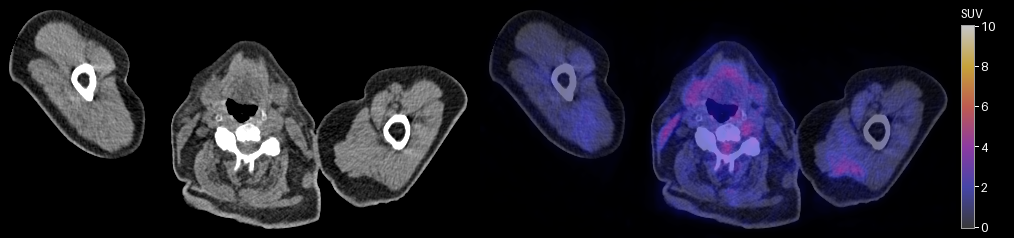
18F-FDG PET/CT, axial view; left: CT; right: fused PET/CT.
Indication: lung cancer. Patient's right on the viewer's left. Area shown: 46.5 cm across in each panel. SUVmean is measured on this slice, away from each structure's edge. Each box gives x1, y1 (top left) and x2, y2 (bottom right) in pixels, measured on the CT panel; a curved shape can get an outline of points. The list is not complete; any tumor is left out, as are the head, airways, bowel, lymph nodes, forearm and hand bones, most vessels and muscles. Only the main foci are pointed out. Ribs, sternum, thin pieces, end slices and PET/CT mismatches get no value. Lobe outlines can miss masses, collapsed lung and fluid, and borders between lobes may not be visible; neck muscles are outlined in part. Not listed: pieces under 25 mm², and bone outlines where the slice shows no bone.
The slice passes through the middle of the neck.
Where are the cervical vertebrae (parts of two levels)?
At x1=236 y1=123 x2=259 y2=139 and outline 217,128 226,128 227,138 240,154 253,154 255,158 252,170 243,161 234,169 237,156 216,141 and x1=228 y1=133 x2=233 y2=142 and x1=254 y1=137 x2=278 y2=156.
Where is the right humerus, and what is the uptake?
At x1=72 y1=63 x2=95 y2=101; mean SUV 0.8.
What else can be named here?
Left humerus: x1=384 y1=114 x2=409 y2=149; mean SUV 0.6